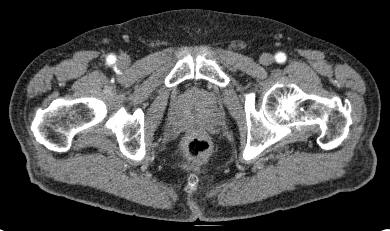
Axial CT, soft-tissue window.
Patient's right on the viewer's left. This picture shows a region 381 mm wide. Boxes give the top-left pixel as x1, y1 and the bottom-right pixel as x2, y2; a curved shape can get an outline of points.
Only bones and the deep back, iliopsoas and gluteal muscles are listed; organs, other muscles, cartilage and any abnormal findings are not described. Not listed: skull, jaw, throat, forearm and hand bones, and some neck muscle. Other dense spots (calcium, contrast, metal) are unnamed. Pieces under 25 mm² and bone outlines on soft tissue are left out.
Pelvic level.
[{"structure": "left acetabulum and ischium", "location": "x1=243 y1=93 x2=289 y2=160"}, {"structure": "left pubis", "location": "x1=196 y1=53 x2=229 y2=86"}, {"structure": "right ischium", "location": "x1=111 y1=109 x2=144 y2=160"}, {"structure": "right pubis", "location": "x1=165 y1=55 x2=193 y2=86"}, {"structure": "coccyx or lowest sacrum", "location": "x1=188 y1=181 x2=195 y2=189"}, {"structure": "left femur", "location": "x1=261 y1=82 x2=351 y2=148"}, {"structure": "right femur", "location": "x1=31 y1=96 x2=108 y2=151 and x1=105 y1=116 x2=112 y2=127"}, {"structure": "left gluteus maximus", "location": "x1=211 y1=149 x2=350 y2=205"}, {"structure": "right gluteus maximus", "location": "x1=40 y1=155 x2=172 y2=206"}, {"structure": "left iliopsoas muscle", "location": "x1=285 y1=61 x2=319 y2=88"}, {"structure": "right iliopsoas muscle", "location": "x1=74 y1=72 x2=105 y2=91"}]